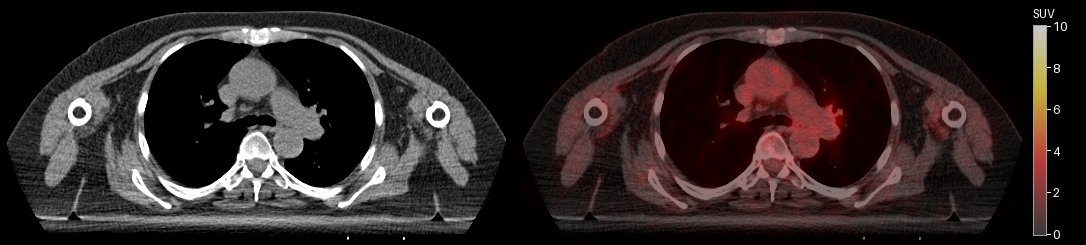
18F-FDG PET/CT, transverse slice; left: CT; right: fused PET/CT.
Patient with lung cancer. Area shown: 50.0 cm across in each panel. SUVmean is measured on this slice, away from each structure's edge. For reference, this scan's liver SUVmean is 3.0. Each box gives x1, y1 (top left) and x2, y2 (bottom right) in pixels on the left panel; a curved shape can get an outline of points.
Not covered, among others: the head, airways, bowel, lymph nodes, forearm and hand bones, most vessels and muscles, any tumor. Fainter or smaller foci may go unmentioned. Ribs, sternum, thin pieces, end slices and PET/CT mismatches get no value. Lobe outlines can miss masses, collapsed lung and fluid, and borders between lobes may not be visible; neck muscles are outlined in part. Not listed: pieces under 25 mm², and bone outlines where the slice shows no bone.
Chest.
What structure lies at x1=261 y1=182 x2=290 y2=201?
Left deep back muscles, SUVmean 0.7.
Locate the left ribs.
At x1=341 y1=46 x2=364 y2=70 and x1=375 y1=102 x2=380 y2=125 and x1=361 y1=146 x2=373 y2=170 and outline 274,157 300,182 312,188 339,190 323,198 290,186 274,169.
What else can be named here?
Right scapula: x1=132 y1=170 x2=170 y2=208
Left humerus: x1=427 y1=101 x2=449 y2=127; SUVmean 0.8
Left lower lobe: x1=286 y1=140 x2=356 y2=185; SUVmean 0.6, well below the liver
Vertebrae (parts of two levels): x1=240 y1=132 x2=273 y2=159 and x1=226 y1=166 x2=251 y2=188 and x1=263 y1=166 x2=273 y2=176 and x1=277 y1=177 x2=287 y2=187 and x1=252 y1=179 x2=262 y2=199; SUVmean 2.0
Left upper lobe: x1=261 y1=40 x2=374 y2=162; SUVmean 0.6, well below the liver
Right upper lobe: x1=144 y1=40 x2=250 y2=182; SUVmean 0.6, well below the liver
Sternum: x1=245 y1=28 x2=273 y2=43
Right humerus: x1=68 y1=99 x2=90 y2=125; SUVmean 0.8
Right lower lobe: outline 244,129 233,162 222,175 199,187 184,184 214,159 218,149 230,143
Left scapula: outline 380,167 383,169 384,175 379,183 364,189 349,204 345,206 339,205 339,203 349,200 364,187
Right deep back muscles: x1=226 y1=182 x2=253 y2=201; SUVmean 0.8
Right ribs: x1=160 y1=45 x2=182 y2=62 and x1=138 y1=94 x2=146 y2=114 and x1=140 y1=134 x2=148 y2=159 and outline 238,156 241,166 228,181 196,198 175,195 160,179 181,188 203,188 221,178
Aorta: x1=229 y1=59 x2=276 y2=98 and x1=274 y1=128 x2=302 y2=158; SUVmean 2.2, below the liver
Pulmonary artery: x1=272 y1=89 x2=319 y2=138; SUVmean 2.2, below the liver